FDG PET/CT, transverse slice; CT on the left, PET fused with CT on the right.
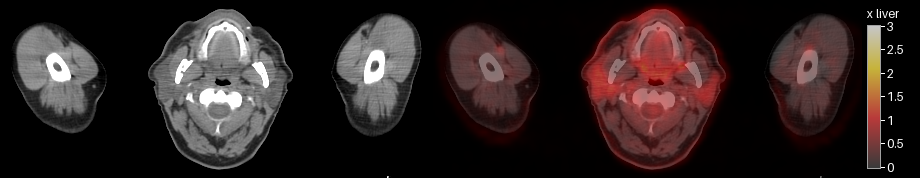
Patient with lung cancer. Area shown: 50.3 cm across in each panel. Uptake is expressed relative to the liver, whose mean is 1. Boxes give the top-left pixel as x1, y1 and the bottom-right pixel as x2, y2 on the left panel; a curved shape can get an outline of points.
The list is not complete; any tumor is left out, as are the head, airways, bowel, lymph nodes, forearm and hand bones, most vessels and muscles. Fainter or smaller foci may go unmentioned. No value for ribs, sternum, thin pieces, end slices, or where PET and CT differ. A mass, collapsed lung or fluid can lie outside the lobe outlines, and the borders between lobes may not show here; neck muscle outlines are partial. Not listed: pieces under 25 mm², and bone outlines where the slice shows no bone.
Level of the upper cervical spine.
| Structure | Location | Uptake |
|---|---|---|
| left humerus | x1=365 y1=49 x2=384 y2=82 | mean uptake 0.3 times the liver's |
| right humerus | x1=46 y1=52 x2=69 y2=80 | mean uptake 0.2 times the liver's |
| cervical vertebrae (parts of two levels) | x1=187 y1=88 x2=214 y2=104 and x1=214 y1=91 x2=227 y2=101 and x1=227 y1=92 x2=241 y2=106 | - |